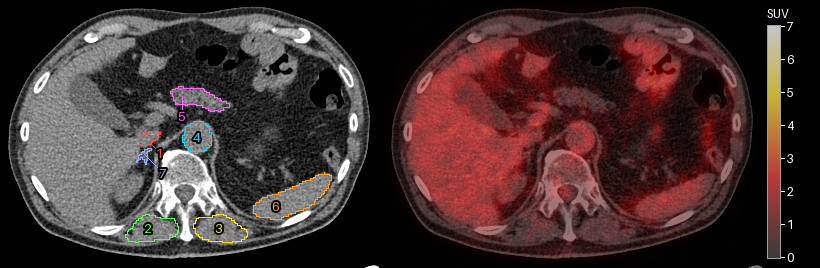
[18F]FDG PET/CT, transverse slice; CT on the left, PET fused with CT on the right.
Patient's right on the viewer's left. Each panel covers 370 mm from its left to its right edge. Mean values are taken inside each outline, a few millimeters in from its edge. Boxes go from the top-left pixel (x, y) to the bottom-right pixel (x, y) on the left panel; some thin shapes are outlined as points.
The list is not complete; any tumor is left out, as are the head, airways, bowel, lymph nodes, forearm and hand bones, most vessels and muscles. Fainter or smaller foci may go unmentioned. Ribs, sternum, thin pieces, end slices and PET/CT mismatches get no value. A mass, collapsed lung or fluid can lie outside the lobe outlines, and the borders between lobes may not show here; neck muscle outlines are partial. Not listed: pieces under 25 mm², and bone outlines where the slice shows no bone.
Abdomen.
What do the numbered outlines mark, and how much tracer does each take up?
1: inferior vena cava
2: right deep back muscles, SUVmean about 0.7
3: left deep back muscles, SUVmean about 0.7
4: aorta, SUVmean about 1.8
5: pancreas, SUVmean about 0.8
6: spleen, SUVmean about 1.6
7: right adrenal gland
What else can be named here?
Gallbladder: (68, 75) to (120, 125); SUVmean about 1.5
Right kidney: (113, 172) to (143, 202)
Liver: (27, 38) to (138, 224) and (139, 54) to (164, 76); SUVmean about 2.1
Stomach: (255, 146) to (261, 153)
Portal and splenic vein: (144, 112) to (163, 125)
Vertebrae (parts of two levels): (156, 151) to (215, 216) and (179, 211) to (191, 239); SUVmean about 1.2
Right ribs: (35, 72) to (49, 91) and (21, 121) to (27, 139) and (31, 175) to (47, 199) and (155, 183) to (160, 194) and (91, 226) to (121, 233)
Left ribs: (339, 65) to (352, 87) and (350, 114) to (357, 130) and (339, 160) to (349, 179) and (210, 184) to (226, 208) and (282, 211) to (311, 225)